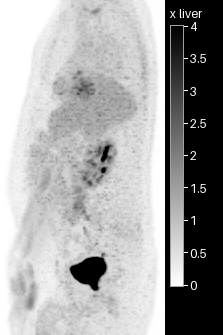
FDG PET maximum intensity projection (MIP), lateral view, front of the body on the left, shoulders to thighs, in inverted gray scale.
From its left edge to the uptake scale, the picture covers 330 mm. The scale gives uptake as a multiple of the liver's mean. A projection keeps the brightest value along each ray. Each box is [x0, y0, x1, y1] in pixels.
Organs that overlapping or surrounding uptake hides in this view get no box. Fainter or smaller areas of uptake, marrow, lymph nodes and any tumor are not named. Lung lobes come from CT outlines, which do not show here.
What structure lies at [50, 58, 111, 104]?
Heart, peak uptake 3.0 times the liver's mean.
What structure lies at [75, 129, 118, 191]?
Kidney region, peak above 4 times the liver's mean, the top of the scale.
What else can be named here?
Liver: [44, 69, 138, 143]; projected value about 1.3 x the liver's mean
Urinary bladder: [63, 255, 108, 291]; peak above 4 times the liver's mean, the top of the scale
Focal uptake in or next to an arm or hand, at [90, 7, 101, 14]: peak uptake 2.0 times the liver's mean.